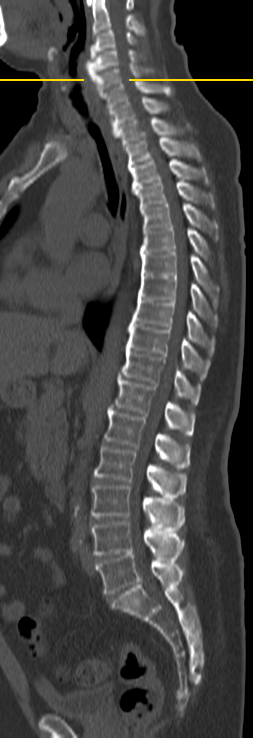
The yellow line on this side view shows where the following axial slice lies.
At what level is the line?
The line crosses the C5 vertebral body.
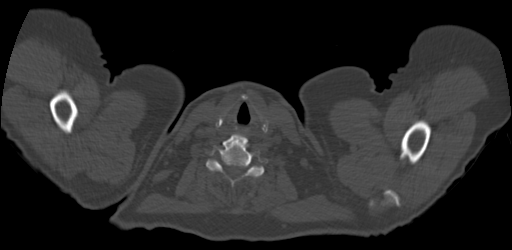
Transverse CT slice, bone window.
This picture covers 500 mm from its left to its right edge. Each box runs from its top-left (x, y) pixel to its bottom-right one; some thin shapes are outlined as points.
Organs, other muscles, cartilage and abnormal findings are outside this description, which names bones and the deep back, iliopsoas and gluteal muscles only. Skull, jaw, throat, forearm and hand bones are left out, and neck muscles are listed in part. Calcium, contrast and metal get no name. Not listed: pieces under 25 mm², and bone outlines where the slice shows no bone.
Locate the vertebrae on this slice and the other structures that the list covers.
C5: (208, 135) to (267, 165) and (246, 169) to (263, 175). Part of C6 at (206, 160) to (220, 169) and (249, 167) to (263, 169). Left clavicle: (369, 200) to (374, 208). The left humerus is at (400, 121) to (429, 165). The right humerus is at (50, 91) to (77, 134). Left scapula at (382, 189) to (400, 206). Left paraspinal muscles (part): (240, 181) to (265, 206). Right paraspinal muscles (part) at (200, 183) to (220, 202).